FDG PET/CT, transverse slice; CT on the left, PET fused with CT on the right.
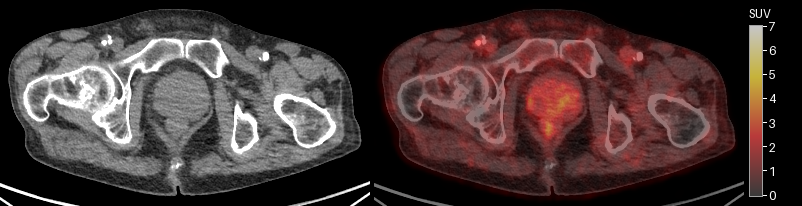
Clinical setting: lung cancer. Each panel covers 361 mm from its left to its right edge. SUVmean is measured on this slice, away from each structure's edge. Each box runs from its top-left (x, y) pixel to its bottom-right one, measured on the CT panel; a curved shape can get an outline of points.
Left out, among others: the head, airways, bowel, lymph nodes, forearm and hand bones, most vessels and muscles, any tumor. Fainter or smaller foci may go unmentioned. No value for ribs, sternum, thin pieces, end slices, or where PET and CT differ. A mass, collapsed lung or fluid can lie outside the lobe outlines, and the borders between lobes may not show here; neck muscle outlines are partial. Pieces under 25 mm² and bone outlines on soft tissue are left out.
The slice passes through the pelvis.
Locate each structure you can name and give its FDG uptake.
[{"structure": "left femoral artery", "location": "(259, 51) to (268, 60)"}, {"structure": "right femoral artery", "location": "(101, 35) to (110, 45)"}, {"structure": "left femoral vein", "location": "(246, 47) to (258, 59)"}, {"structure": "right femoral vein", "location": "(111, 38) to (122, 50)"}, {"structure": "left gluteus maximus", "location": "(194, 146) to (310, 175)", "uptake": "SUVmean 0.9"}, {"structure": "right gluteus maximus", "location": "(37, 126) to (156, 175)", "uptake": "SUVmean 0.8"}, {"structure": "left iliopsoas", "location": "(271, 62) to (301, 88)", "uptake": "SUVmean 0.9"}, {"structure": "right iliopsoas", "location": "(69, 43) to (96, 60)", "uptake": "SUVmean 0.8"}, {"structure": "left pubic bone", "location": "(186, 40) to (227, 77)", "uptake": "SUVmean 1.4"}, {"structure": "left ischium", "location": "(231, 103) to (257, 153)", "uptake": "SUVmean 1.1"}, {"structure": "right acetabulum, ischium and pubic bone", "location": "outline (154, 39) (177, 40) (182, 45) (182, 53) (166, 60) (155, 70) (139, 70) (131, 77) (127, 111) (131, 138) (127, 143) (115, 142) (92, 120) (96, 111) (122, 95) (122, 87) (108, 64) (136, 54)", "uptake": "SUVmean 1.1"}, {"structure": "coccyx or lowest sacrum", "location": "(172, 163) to (178, 168)"}, {"structure": "left femur", "location": "(273, 92) to (335, 147)", "uptake": "SUVmean 0.5"}, {"structure": "right femur", "location": "(23, 65) to (114, 121)", "uptake": "SUVmean 0.7"}]